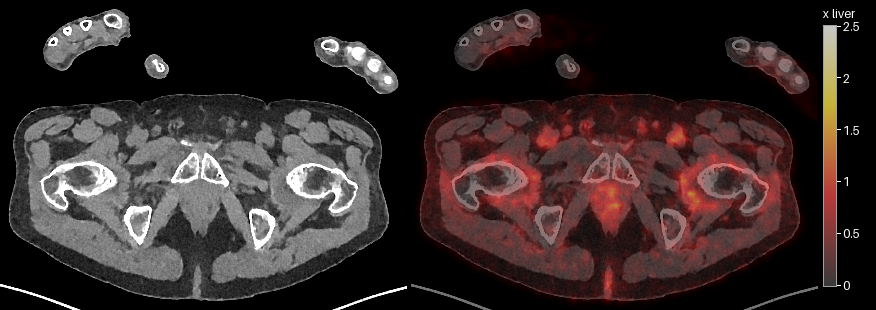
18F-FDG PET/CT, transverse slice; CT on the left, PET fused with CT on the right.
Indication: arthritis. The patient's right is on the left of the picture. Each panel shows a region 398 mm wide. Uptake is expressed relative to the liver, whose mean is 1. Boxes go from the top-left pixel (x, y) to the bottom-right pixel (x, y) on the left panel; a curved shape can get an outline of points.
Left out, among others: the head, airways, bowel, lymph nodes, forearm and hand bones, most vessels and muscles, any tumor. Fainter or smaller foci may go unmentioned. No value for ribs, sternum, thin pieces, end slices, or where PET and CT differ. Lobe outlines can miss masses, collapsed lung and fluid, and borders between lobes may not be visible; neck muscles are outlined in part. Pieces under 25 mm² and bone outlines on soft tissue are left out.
Pelvis.
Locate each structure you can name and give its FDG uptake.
On this slice:
Right femoral artery: (129, 128) to (136, 139)
Left femoral vein: (255, 133) to (265, 142)
Right femoral vein: (139, 133) to (145, 139)
Left gluteus maximus: outline (359, 208) (365, 211) (361, 230) (288, 269) (264, 276) (235, 276) (227, 281) (219, 281) (215, 276) (215, 263) (226, 254) (273, 250) (300, 234) (335, 227); mean uptake 0.2 times the liver's
Right gluteus maximus: outline (35, 206) (42, 206) (58, 216) (91, 223) (125, 247) (171, 251) (178, 256) (179, 272) (171, 278) (155, 278) (98, 261) (38, 229) (32, 218); mean uptake 0.3 times the liver's
Left iliopsoas: (283, 136) to (313, 156); mean uptake 0.2 times the liver's
Right iliopsoas: (89, 134) to (117, 156); mean uptake 0.2 times the liver's
Left ischium: (249, 208) to (275, 250); mean uptake 0.2 times the liver's
Left pubic bone: (201, 145) to (228, 187); mean uptake 0.4 times the liver's
Right ischium: (123, 205) to (151, 244); mean uptake 0.2 times the liver's
Right pubic bone: (170, 150) to (199, 184); mean uptake 0.3 times the liver's
Left femur: (289, 162) to (358, 212); mean uptake 0.2 times the liver's
Right femur: (40, 161) to (113, 209); mean uptake 0.2 times the liver's